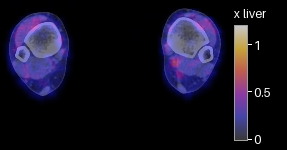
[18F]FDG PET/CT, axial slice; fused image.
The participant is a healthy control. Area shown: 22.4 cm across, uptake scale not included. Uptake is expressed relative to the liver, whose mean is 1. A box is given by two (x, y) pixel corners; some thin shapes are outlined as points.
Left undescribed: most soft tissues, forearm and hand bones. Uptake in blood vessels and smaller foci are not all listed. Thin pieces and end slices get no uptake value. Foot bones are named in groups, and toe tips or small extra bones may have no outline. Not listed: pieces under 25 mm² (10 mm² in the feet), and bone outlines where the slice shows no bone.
Lower legs.
The left fibula is at (198, 45)-(212, 62). Right fibula at (16, 46)-(29, 61). The left tibia is at (167, 17)-(208, 58), mean uptake 0.1 times the liver's. Right tibia (24, 22)-(61, 58): mean uptake 0.1 times the liver's.